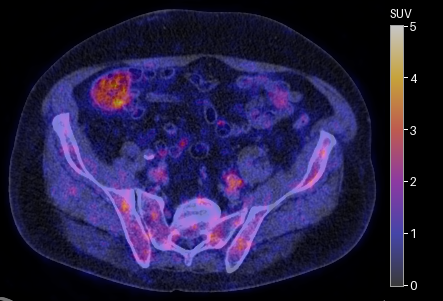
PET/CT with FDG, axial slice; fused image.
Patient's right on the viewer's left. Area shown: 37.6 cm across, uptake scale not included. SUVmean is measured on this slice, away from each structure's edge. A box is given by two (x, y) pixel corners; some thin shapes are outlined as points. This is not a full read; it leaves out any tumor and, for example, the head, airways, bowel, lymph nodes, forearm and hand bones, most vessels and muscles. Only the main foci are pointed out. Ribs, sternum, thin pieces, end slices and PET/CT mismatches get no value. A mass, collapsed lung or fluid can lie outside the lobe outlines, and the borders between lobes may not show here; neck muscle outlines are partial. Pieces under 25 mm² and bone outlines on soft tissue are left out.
Pelvic level.
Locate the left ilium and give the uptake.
Outline (321, 129) (334, 137) (322, 175) (310, 187) (286, 196) (263, 216) (248, 252) (233, 272) (227, 272) (224, 261) (227, 248) (243, 227) (252, 206) (273, 202) (303, 179) (314, 158); SUVmean 1.7.
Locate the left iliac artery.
At (227, 174)-(239, 185).
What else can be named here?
Right gluteus minimus: outline (55, 140) (59, 143) (63, 158) (85, 181) (78, 181) (64, 172) (58, 159)
Right iliopsoas: (77, 133)-(143, 187); SUVmean 0.9
Left iliopsoas: (237, 139)-(316, 202); SUVmean 0.8
Right ilium: outline (61, 113) (68, 113) (69, 127) (80, 158) (89, 172) (114, 188) (133, 189) (134, 208) (150, 245) (150, 262) (146, 267) (138, 264) (114, 203) (102, 188) (80, 175) (67, 161) (52, 124) (54, 117); SUVmean 1.7
Right gluteus maximus: (58, 220)-(130, 267); SUVmean 0.7
Left gluteus maximus: (246, 234)-(302, 270); SUVmean 0.6
Left gluteus medius: outline (335, 162) (339, 165) (340, 181) (336, 202) (330, 212) (276, 238) (258, 241) (261, 226) (269, 216) (286, 203) (313, 193) (323, 184); SUVmean 0.8
Right iliac vein: (147, 168)-(160, 181)
Left deep back muscles: (195, 253)-(220, 272); SUVmean 0.7
Right deep back muscles: (154, 253)-(182, 270); SUVmean 0.8
Sacrum: (136, 188)-(249, 265); SUVmean 1.5
Right iliac artery: (143, 149)-(153, 159)
Right gluteus medius: (43, 153)-(119, 230); SUVmean 1.0
Left iliac vein: (224, 185)-(239, 201)